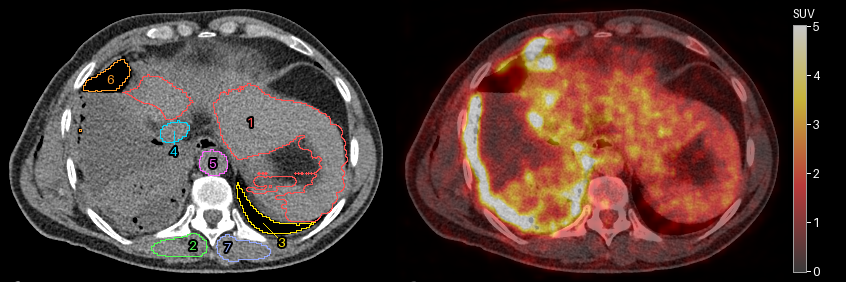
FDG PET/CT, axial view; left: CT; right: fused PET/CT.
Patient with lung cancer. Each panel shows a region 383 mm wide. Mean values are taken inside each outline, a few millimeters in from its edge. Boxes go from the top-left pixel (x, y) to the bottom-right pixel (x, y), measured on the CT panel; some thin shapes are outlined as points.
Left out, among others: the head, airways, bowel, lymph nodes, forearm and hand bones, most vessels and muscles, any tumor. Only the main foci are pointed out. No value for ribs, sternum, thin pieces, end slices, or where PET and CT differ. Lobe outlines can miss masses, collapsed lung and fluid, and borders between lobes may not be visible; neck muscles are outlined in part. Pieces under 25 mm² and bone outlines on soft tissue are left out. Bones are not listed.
Lower chest and upper abdomen.
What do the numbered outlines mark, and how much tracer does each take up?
1: liver, SUVmean 2.1
2: right deep back muscles, SUVmean 0.5
3: left lower lobe
4: inferior vena cava, SUVmean 2.9, above the liver
5: aorta, SUVmean 2.4, similar to the liver
6: right middle lobe
7: left deep back muscles, SUVmean 0.6
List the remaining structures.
Right lower lobe: (131, 216) to (138, 223)
Spleen: (254, 187) to (289, 216)
Stomach: (240, 154) to (272, 179); SUVmean 2.5, above the liver
Increased uptake in the lower chest or upper abdomen, right of the midline covers (67, 94) to (147, 229) (peak above SUV 5, the top of the scale). There is a focus of increased uptake in the chest, right of the midline, next to the right middle lobe (peak above SUV 5, the top of the scale), at (126, 38) to (157, 69). There is a focus of increased uptake in the lower chest or upper abdomen, right of the midline, next to the aorta (peak above SUV 5, the top of the scale), at (184, 154) to (201, 173). A focus of increased uptake lies in the lower chest or upper abdomen, right of the midline, at (132, 112) to (146, 127); peak above SUV 5, the top of the scale. A focus of increased uptake lies in the lower chest or upper abdomen, right of the midline, next to the inferior vena cava, at (177, 143) to (188, 153); peak above SUV 5, the top of the scale. There is a focus of increased uptake in the lower chest or upper abdomen, right of the midline, next to a right rib and the spine (peak above SUV 5, the top of the scale), at (164, 179) to (191, 216).